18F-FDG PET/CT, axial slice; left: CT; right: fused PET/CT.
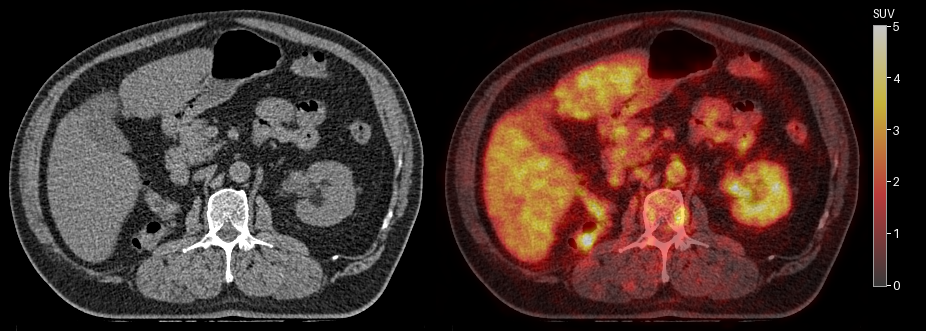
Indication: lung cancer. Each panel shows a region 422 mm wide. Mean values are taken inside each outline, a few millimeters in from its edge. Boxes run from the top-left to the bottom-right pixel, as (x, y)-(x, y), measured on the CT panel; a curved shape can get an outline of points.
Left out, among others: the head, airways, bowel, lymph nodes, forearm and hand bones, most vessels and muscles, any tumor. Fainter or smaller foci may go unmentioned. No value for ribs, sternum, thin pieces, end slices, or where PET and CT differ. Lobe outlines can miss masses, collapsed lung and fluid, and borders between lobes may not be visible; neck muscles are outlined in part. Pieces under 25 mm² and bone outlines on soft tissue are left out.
Abdominal level.
Outlined structures:
- Gallbladder: (86, 117)-(129, 151); SUVmean about 1.9, below the liver
- Left kidney: (295, 162)-(356, 225); SUVmean about 3.3, above the liver
- Liver: (47, 48)-(211, 261); SUVmean about 2.8
- Pancreas: (178, 118)-(220, 164); SUVmean about 2.2, below the liver
- Stomach: (161, 28)-(283, 128); SUVmean about 0.9, well below the liver
- Aorta: (229, 162)-(249, 182); SUVmean about 2.8, similar to the liver
- Inferior vena cava: (193, 166)-(214, 179)
- Left deep back muscles: (235, 245)-(317, 296); SUVmean about 0.8
- Right deep back muscles: (140, 251)-(223, 299); SUVmean about 0.8
- Left psoas: (255, 197)-(271, 231); SUVmean about 0.8
- Right psoas: (186, 203)-(199, 233); SUVmean about 1.4
- Vertebra: outline (221, 189) (243, 191) (248, 208) (246, 230) (255, 239) (269, 245) (259, 242) (252, 247) (242, 242) (233, 245) (229, 252) (229, 281) (223, 247) (198, 245) (184, 251) (209, 233) (207, 205) (210, 195); SUVmean about 2.2
- Left rib: (383, 211)-(391, 227)
On PET there is increased uptake at (295, 184)-(312, 195), (316, 205)-(328, 210) and (336, 183)-(342, 191), in or next to the left kidney (highest among them: peak over SUV 5, where the scale ends).
Further areas of uptake in the abdomen or pelvis: (146, 235)-(155, 245); peak over SUV 5, where the scale ends.